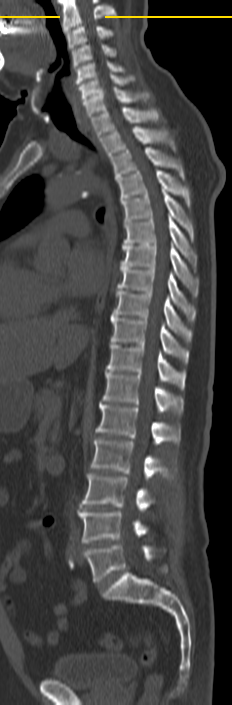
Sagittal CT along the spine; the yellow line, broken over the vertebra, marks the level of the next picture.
The line runs through the body of C2.
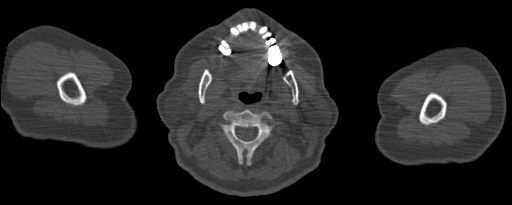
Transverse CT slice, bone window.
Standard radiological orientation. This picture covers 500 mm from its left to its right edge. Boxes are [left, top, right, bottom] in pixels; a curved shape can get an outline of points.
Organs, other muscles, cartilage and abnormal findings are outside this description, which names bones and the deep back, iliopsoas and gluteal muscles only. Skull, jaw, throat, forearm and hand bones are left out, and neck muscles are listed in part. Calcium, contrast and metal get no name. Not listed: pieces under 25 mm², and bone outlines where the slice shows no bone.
[{"structure": "C2", "location": "[221, 110, 271, 164]"}, {"structure": "left humerus", "location": "[419, 92, 446, 125]"}, {"structure": "right humerus", "location": "[57, 71, 86, 106]"}]